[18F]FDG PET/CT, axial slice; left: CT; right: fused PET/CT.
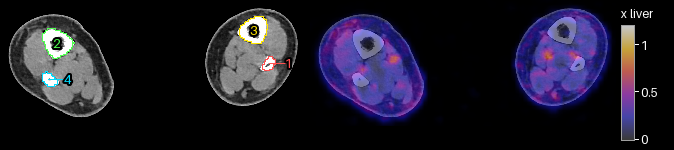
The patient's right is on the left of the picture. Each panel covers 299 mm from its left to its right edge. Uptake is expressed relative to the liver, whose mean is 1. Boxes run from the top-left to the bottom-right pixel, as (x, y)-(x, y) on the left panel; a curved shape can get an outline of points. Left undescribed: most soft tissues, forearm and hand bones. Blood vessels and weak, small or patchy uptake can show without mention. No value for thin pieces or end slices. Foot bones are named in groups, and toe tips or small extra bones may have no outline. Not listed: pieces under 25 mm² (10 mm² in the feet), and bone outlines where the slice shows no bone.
Lower legs.
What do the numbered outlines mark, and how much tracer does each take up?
1: left fibula
2: right tibia, mean uptake 0.1 times the liver's
3: left tibia, mean uptake 0.1 times the liver's
4: right fibula